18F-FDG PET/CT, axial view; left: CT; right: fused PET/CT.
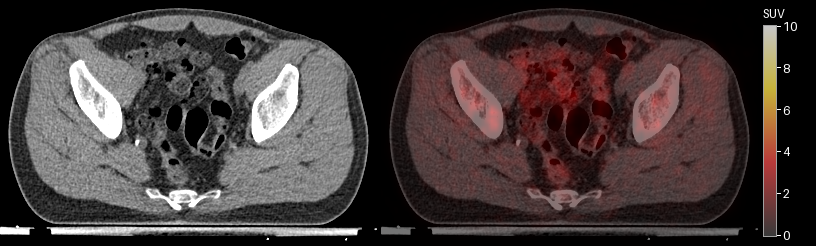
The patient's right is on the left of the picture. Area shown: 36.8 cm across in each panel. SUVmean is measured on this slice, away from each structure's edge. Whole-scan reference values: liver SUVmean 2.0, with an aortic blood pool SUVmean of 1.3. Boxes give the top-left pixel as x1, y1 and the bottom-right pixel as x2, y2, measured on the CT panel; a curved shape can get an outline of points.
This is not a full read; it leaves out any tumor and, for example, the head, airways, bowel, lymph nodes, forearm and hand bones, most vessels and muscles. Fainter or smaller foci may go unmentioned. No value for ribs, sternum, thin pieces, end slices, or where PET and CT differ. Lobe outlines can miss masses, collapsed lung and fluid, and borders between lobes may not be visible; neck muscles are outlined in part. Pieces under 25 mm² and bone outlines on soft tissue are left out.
Pelvic level.
Left external iliac artery: x1=239 y1=65 x2=247 y2=75. The right external iliac artery is at x1=134 y1=63 x2=141 y2=71. Left external iliac vein at x1=233 y1=76 x2=242 y2=95. Right external iliac vein: x1=136 y1=71 x2=144 y2=85. The left gluteus maximus is at x1=223 y1=139 x2=349 y2=207, SUVmean 0.6. The right gluteus maximus is at outline 33,134 69,162 108,169 127,177 144,191 149,202 145,207 136,208 108,199 74,195 54,187 43,178 31,155 29,142, SUVmean 0.6. Left gluteus medius x1=277 y1=59 x2=347 y2=162: SUVmean 0.9. Right gluteus medius outline 36,65 45,68 48,91 56,110 86,142 99,149 102,161 59,150 31,133 28,112: SUVmean 0.8. The left gluteus minimus is at outline 308,62 313,63 315,107 295,135 280,138 302,101 302,68, SUVmean 1.0. The right gluteus minimus is at outline 56,57 64,62 73,101 98,133 77,125 57,102 51,82 51,60, SUVmean 1.1. Left iliopsoas, x1=243 y1=40 x2=301 y2=95, SUVmean 0.8. Right iliopsoas, x1=69 y1=40 x2=136 y2=99, SUVmean 0.9. The left ilium is at x1=252 y1=64 x2=299 y2=141, SUVmean 1.5. The right ilium is at x1=69 y1=61 x2=120 y2=138, SUVmean 1.5. Sacrum, x1=146 y1=190 x2=219 y2=209, SUVmean 0.8.